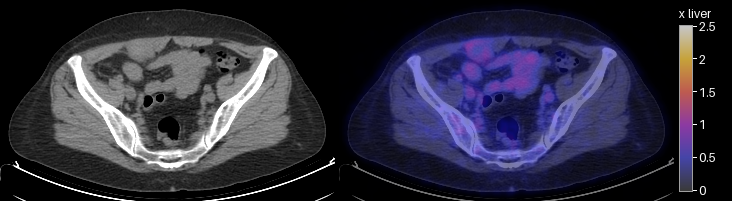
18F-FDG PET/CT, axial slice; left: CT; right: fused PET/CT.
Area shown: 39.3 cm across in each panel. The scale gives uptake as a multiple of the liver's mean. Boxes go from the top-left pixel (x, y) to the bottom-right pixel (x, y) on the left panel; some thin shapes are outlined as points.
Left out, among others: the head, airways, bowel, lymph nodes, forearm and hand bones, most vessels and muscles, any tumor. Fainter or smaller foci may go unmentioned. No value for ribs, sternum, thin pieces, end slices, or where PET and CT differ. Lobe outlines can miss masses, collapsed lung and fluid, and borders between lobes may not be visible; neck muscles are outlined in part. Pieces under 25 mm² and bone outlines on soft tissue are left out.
The slice passes through the pelvis.
On this slice:
Left iliac artery: (205, 86) to (210, 93)
Right iliac artery: (126, 81) to (133, 89)
Left iliac vein: (203, 92) to (214, 102)
Right iliac vein: (125, 89) to (134, 100)
Left gluteus maximus: outline (277, 119) (285, 122) (285, 131) (278, 140) (244, 150) (210, 167) (202, 165) (208, 155) (237, 134); about 0.2 x liver
Right gluteus maximus: outline (57, 124) (80, 129) (100, 139) (131, 157) (141, 168) (133, 170) (62, 142) (55, 134); about 0.2 x liver
Left gluteus medius: outline (280, 68) (284, 68) (288, 76) (287, 93) (281, 111) (235, 128) (236, 122) (246, 110) (275, 85); about 0.2 x liver
Right gluteus medius: outline (55, 86) (60, 87) (81, 108) (103, 124) (110, 136) (104, 137) (57, 117) (52, 109) (52, 92); about 0.3 x liver
Left gluteus minimus: outline (272, 62) (276, 65) (272, 84) (253, 103) (245, 107) (245, 102) (258, 89)
Right gluteus minimus: outline (66, 70) (76, 89) (96, 110) (98, 116) (91, 113) (69, 94) (64, 83)
Left iliopsoas muscle: outline (258, 58) (261, 62) (252, 77) (234, 96) (223, 100) (216, 91) (219, 79) (226, 75) (237, 77); about 0.2 x liver
Right iliopsoas muscle: (86, 72) to (123, 106); about 0.3 x liver
Left iliac bone: outline (266, 47) (277, 54) (267, 65) (260, 85) (237, 110) (226, 132) (208, 148) (205, 137) (216, 112) (252, 78); about 0.4 x liver
Right iliac bone: outline (73, 56) (81, 58) (82, 73) (95, 93) (128, 120) (134, 134) (131, 153) (117, 143) (103, 116) (79, 91) (74, 72) (67, 63); about 0.5 x liver
Sacrum: outline (129, 121) (134, 125) (140, 142) (147, 151) (189, 151) (202, 137) (207, 150) (196, 161) (185, 162) (179, 166) (164, 167) (155, 162) (147, 163) (134, 153) (136, 135); about 0.5 x liver